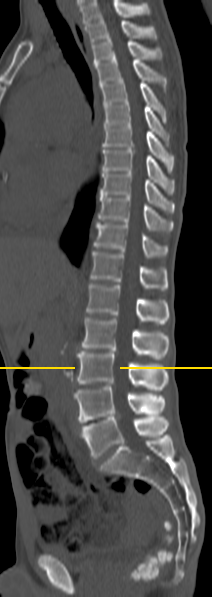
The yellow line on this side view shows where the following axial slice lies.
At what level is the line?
The line crosses the L3 vertebral body.
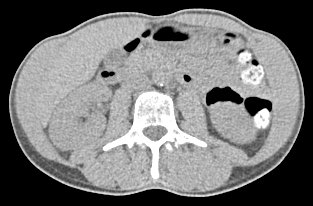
CT, axial slice, soft-tissue window.
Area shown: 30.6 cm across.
Body composition at L3:
Subcutaneous fat: 28 cm²
Skeletal muscle: 150 cm², mean density 46 HU
Visceral fat: 9 cm²